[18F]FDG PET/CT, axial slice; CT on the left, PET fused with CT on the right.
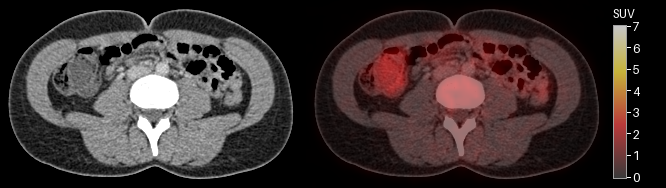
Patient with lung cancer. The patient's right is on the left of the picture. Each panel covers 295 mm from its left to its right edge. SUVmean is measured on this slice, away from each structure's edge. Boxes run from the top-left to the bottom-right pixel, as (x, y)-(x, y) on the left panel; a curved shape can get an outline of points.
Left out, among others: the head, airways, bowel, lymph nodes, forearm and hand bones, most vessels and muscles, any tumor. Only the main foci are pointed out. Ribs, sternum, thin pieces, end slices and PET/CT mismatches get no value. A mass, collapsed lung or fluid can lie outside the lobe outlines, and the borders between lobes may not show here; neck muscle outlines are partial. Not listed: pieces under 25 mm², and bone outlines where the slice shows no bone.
Abdomen.
| Structure | Location | Uptake |
|---|---|---|
| aorta | (156, 62)-(169, 73) | - |
| inferior vena cava | (128, 65)-(149, 78) | - |
| left deep back muscles | (160, 125)-(219, 163) | SUVmean 0.6 |
| right deep back muscles | (86, 125)-(149, 163) | SUVmean 0.6 |
| left psoas | (179, 79)-(209, 115) | SUVmean 0.7 |
| right psoas | (96, 79)-(129, 113) | SUVmean 0.5 |
| vertebra | (130, 76)-(178, 107) and outline (140, 119) (147, 120) (153, 130) (156, 129) (160, 120) (169, 122) (169, 127) (163, 129) (156, 139) (156, 155) (153, 153) (150, 139) (137, 124) | SUVmean 1.6 |